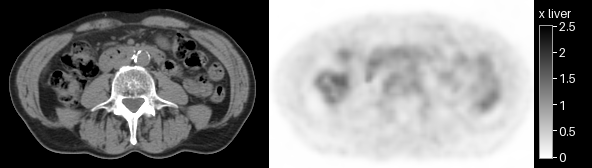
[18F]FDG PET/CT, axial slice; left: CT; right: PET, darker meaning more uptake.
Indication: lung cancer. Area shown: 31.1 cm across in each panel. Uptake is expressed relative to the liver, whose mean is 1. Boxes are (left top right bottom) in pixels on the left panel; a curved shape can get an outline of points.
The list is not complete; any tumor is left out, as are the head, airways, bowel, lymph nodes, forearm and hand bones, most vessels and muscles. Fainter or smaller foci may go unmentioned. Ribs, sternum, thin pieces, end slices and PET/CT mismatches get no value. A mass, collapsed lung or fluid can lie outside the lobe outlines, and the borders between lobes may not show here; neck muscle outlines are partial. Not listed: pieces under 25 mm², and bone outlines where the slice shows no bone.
Abdomen.
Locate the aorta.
At (134 51 148 63).
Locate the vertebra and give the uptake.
Outline 130,67 142,68 151,77 155,94 175,105 164,105 156,109 154,114 144,111 136,119 135,143 131,142 129,123 121,114 102,107 92,109 110,98 116,74; about 0.8 x liver.
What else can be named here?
Right paraspinal muscles: (80 114 127 151); about 0.3 x liver
Right psoas muscle: (82 75 108 105); about 0.4 x liver
Left psoas muscle: (156 73 186 103); about 0.4 x liver
IVC: (114 59 125 67)
Left paraspinal muscles: (139 112 188 150); about 0.4 x liver